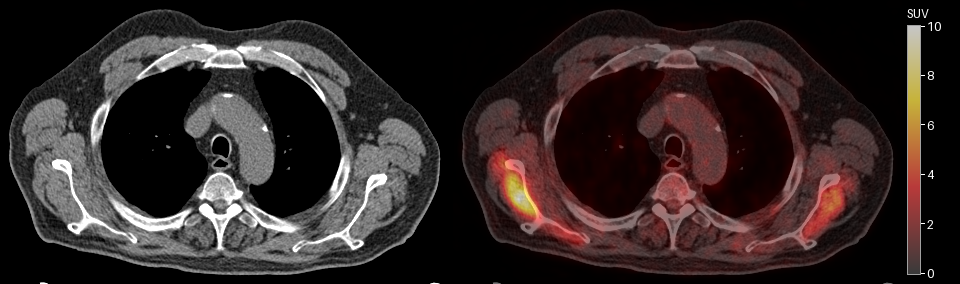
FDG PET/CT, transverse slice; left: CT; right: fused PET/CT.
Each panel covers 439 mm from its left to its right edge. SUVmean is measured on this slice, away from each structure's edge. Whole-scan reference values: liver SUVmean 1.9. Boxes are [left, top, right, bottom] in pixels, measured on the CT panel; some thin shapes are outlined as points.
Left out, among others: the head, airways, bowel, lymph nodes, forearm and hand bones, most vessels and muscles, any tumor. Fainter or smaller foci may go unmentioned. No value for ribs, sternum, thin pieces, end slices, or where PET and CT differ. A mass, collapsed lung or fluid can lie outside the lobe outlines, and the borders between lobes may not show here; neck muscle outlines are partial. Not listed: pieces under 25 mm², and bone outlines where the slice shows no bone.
Thoracic level.
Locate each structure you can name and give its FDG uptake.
Outlined structures:
Left lower lobe: [263, 184, 322, 215]; SUVmean about 0.6, well below the liver
Right lower lobe: [151, 196, 188, 215]
Left upper lobe: [251, 70, 338, 206]; SUVmean about 0.5, well below the liver
Right upper lobe: [102, 70, 208, 212]; SUVmean about 0.5, well below the liver
Aorta: [213, 94, 273, 183]; SUVmean about 1.3, below the liver
Left deep back muscles: [226, 221, 262, 247]; SUVmean about 0.9
Right deep back muscles: [180, 221, 213, 247]; SUVmean about 1.2
Left scapula: outline 375,174 384,174 386,179 369,192 364,207 349,229 349,235 362,242 360,246 352,248 343,239 333,237 293,249 300,241 313,242 344,229 362,206 367,181
Right scapula: outline 56,159 69,163 73,190 85,210 109,227 129,232 134,236 134,242 97,223 91,223 79,232 68,227 82,218 82,212 72,194 68,176 52,164
Sternum: [204, 46, 244, 67]
Vertebrae (parts of two levels): [201, 173, 237, 200] and [200, 204, 211, 209] and [227, 204, 239, 209] and outline 200,209 211,210 215,215 223,215 227,210 240,209 226,221 220,236 220,248 218,248 217,230 214,224 210,218 201,214 and [240, 215, 256, 226] and [184, 216, 196, 225]; SUVmean about 1.9
Right ribs: [137, 53, 172, 80] and [91, 102, 108, 144] and outline 114,201 134,215 148,219 165,219 188,209 190,211 178,226 146,229 128,220
Left ribs: outline 277,53 292,59 308,74 321,90 325,103 304,80 284,69 283,60 and outline 342,159 349,165 347,177 335,200 329,206 323,207 331,198 331,187 and outline 241,192 241,198 245,203 290,224 295,229 279,230 261,224 243,206 239,198
Increased uptake at the level of the chest, 15 cm right of the midline, next to the right scapula covers [40, 151, 88, 219] (peak over SUV 10, where the scale ends). Focal uptake at the level of the chest, 15 cm left of the midline, next to the left scapula, at [351, 182, 390, 237]: peak SUV 5.2 in this picture. There is a focus of increased uptake in the chest, right of the midline, next to the right scapula (peak SUV 3.5 in this picture), at [99, 226, 129, 243].